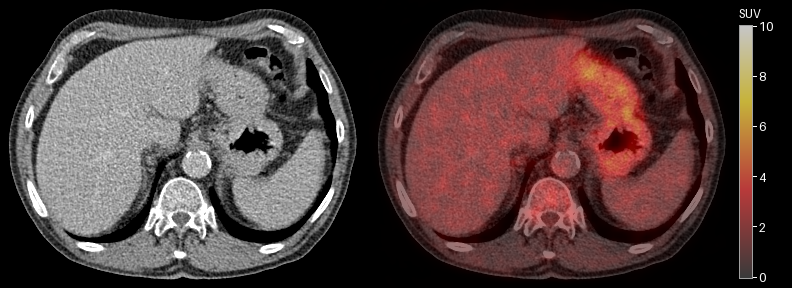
18F-FDG PET/CT, axial view; CT on the left, PET fused with CT on the right.
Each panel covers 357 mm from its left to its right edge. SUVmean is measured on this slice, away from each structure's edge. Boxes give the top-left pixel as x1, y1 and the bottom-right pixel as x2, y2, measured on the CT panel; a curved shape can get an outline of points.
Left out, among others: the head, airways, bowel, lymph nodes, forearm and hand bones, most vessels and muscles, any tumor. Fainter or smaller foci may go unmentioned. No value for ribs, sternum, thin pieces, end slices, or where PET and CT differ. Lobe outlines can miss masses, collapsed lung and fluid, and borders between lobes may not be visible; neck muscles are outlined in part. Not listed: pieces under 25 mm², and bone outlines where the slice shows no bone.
Lower chest and upper abdomen.
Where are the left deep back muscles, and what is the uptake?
At x1=187 y1=235 x2=253 y2=266; SUVmean 1.0.
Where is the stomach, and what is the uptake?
At x1=201 y1=57 x2=283 y2=177; SUVmean 3.5; within 1 cm of its outline or inside it: peak SUV 5.6 in this picture.
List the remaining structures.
Spleen: x1=233 y1=130 x2=324 y2=228; SUVmean 1.8
Left lower lobe: outline 210,190 224,216 250,231 283,231 309,216 294,233 283,239 267,242 242,239 231,234 222,222 211,202 and outline 308,63 317,72 334,118 337,137 335,153 330,127 322,113 321,97 308,80 and x1=318 y1=181 x2=330 y2=203
Left ribs: x1=319 y1=69 x2=330 y2=91 and x1=336 y1=120 x2=343 y2=140 and x1=313 y1=187 x2=334 y2=219 and x1=205 y1=207 x2=217 y2=226 and x1=261 y1=243 x2=283 y2=253
Inferior vena cava: x1=141 y1=137 x2=157 y2=148
Right deep back muscles: x1=110 y1=235 x2=173 y2=265; SUVmean 0.9
Vertebrae (parts of two levels): x1=154 y1=177 x2=206 y2=237 and x1=174 y1=251 x2=184 y2=257; SUVmean 2.7
Aorta: x1=182 y1=150 x2=210 y2=177; SUVmean 1.9
Right lower lobe: outline 150,200 146,216 129,236 107,242 101,240 127,226 144,210
Right ribs: x1=48 y1=61 x2=60 y2=80 and x1=25 y1=106 x2=33 y2=126 and x1=27 y1=180 x2=46 y2=216 and x1=145 y1=209 x2=157 y2=229 and x1=76 y1=241 x2=101 y2=250
Liver: x1=36 y1=37 x2=217 y2=236; SUVmean 2.1